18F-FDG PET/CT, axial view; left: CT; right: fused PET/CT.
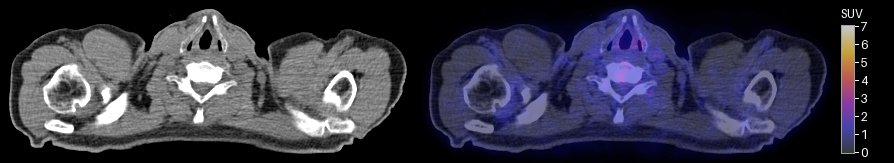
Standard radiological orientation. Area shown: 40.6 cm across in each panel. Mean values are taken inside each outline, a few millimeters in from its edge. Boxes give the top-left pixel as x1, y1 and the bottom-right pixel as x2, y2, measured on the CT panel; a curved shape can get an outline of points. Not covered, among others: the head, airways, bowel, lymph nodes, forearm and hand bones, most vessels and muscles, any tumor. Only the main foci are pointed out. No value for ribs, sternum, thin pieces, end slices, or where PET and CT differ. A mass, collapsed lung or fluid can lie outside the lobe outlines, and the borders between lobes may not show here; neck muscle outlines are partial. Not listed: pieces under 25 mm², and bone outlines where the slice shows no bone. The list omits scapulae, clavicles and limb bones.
The slice passes through the lower neck.
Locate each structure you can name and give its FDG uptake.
Anatomy and uptake:
- Left paraspinal muscles (part): x1=206 y1=100 x2=230 y2=119; mean SUV 0.8
- Right paraspinal muscles (part): x1=165 y1=96 x2=190 y2=118; mean SUV 0.8
- Cervical vertebrae (parts of two levels): x1=187 y1=62 x2=223 y2=81 and outline 187,67 193,68 197,81 189,80 189,87 203,98 217,85 230,81 236,84 227,87 222,94 210,95 200,103 181,90 176,81 166,78 177,76 185,79 and x1=212 y1=75 x2=220 y2=83 and x1=194 y1=108 x2=202 y2=121